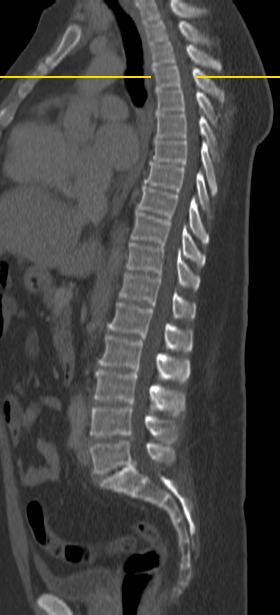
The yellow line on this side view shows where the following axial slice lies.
The slice is at T4.
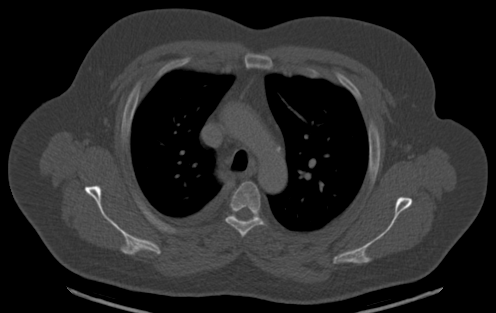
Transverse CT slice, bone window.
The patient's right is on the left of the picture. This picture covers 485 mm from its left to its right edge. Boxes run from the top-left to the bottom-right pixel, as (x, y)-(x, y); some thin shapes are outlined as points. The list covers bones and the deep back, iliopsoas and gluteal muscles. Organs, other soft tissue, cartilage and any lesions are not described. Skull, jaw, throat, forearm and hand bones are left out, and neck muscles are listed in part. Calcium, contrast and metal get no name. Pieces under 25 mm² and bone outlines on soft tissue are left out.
On this slice:
- T4 vertebra: (225, 182)-(267, 235)
- Left 2nd rib: (311, 70)-(319, 76)
- Left 3rd rib: (337, 74)-(361, 98)
- Left 4th rib: (370, 125)-(379, 184)
- Right 3rd rib: (157, 59)-(187, 76)
- Right 4th rib: (122, 85)-(138, 138)
- Right 5th rib: (145, 210)-(175, 232)
- Sternum: (245, 53)-(271, 68)
- Left scapula: outline (402, 196) (410, 198) (411, 204) (398, 214) (383, 235) (368, 246) (368, 261) (333, 260) (340, 253) (364, 245) (385, 230) (394, 216) (396, 201)
- Right scapula: outline (91, 185) (100, 188) (101, 206) (111, 220) (127, 233) (152, 241) (160, 251) (123, 252) (123, 235) (103, 216) (95, 200) (85, 191) (85, 187)
- Left deep back muscles: (248, 228)-(281, 255)
- Right deep back muscles: (203, 225)-(238, 253)